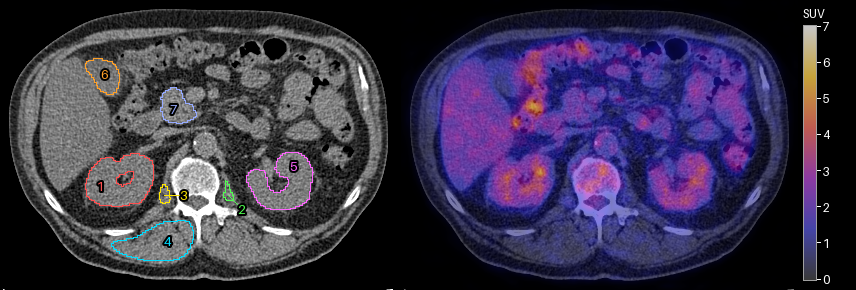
18F-FDG PET/CT, transverse slice; CT on the left, PET fused with CT on the right.
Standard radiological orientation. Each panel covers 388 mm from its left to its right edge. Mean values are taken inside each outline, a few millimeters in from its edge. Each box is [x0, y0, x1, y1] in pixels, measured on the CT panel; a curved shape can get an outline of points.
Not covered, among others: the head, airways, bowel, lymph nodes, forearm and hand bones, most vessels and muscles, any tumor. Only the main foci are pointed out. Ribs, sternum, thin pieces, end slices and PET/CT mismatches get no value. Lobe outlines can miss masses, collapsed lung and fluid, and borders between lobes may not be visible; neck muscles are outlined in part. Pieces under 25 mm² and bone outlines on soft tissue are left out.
The slice passes through the abdomen.
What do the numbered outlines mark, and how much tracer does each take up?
1: right kidney, SUVmean 3.0
2: left psoas
3: right psoas
4: right deep back muscles, SUVmean 0.6
5: left kidney, SUVmean 2.9
6: gallbladder, SUVmean 1.4
7: pancreas, SUVmean 2.0
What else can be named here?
Liver: [39, 57, 112, 189]; SUVmean 2.3
Aorta: [193, 132, 216, 157]; SUVmean 1.9
Inferior vena cava: [156, 127, 175, 137]
Left deep back muscles: [203, 218, 286, 262]; SUVmean 0.7
Vertebra: [171, 158, 236, 240]; SUVmean 2.8
Right ribs: [45, 190, 62, 211] and [105, 230, 132, 234]
Left ribs: [345, 186, 359, 206] and [263, 227, 292, 234]
On PET there is increased uptake at [134, 167, 143, 176], in or next to the right kidney (peak SUV 5.3 in this picture).
Further areas of uptake in the abdomen or pelvis: [125, 100, 140, 114]; peak SUV 5.5 in this picture.